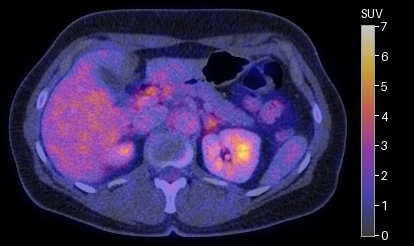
PET/CT with FDG, axial view; PET fused with CT.
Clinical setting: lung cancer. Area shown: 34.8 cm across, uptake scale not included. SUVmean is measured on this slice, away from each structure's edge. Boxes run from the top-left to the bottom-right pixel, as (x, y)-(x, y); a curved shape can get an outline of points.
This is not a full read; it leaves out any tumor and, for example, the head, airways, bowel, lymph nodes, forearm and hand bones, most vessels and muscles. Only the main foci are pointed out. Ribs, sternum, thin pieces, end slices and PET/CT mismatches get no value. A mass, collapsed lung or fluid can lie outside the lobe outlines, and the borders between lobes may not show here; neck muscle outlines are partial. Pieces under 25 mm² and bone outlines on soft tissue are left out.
The slice passes through the abdomen.
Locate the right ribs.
At (37, 89)-(47, 107) and (36, 142)-(44, 161) and (108, 180)-(122, 185) and (76, 183)-(93, 191).
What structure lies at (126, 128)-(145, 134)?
Right adrenal gland.
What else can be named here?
Aorta: (174, 111)-(198, 133); SUVmean about 2.4, similar to the liver
Vertebra: (182, 154)-(192, 164) and (157, 180)-(184, 211)
Pancreas: outline (200, 86) (218, 91) (247, 114) (252, 124) (225, 121) (214, 113) (211, 103) (198, 94) (174, 91); SUVmean about 1.6, below the liver
Left ribs: (313, 105)-(319, 121) and (299, 154)-(309, 171) and (206, 179)-(225, 184) and (248, 186)-(269, 195)
Right deep back muscles: (96, 185)-(164, 221); SUVmean about 0.9
Inferior vena cava: (133, 106)-(167, 130); SUVmean about 2.0, below the liver
Left deep back muscles: (177, 182)-(241, 222); SUVmean about 0.9
Right kidney: (103, 142)-(135, 167); SUVmean about 3.4, above the liver
Left kidney: (202, 129)-(261, 182); SUVmean about 3.3, above the liver
Spleen: (260, 135)-(307, 184); SUVmean about 1.8, below the liver
Stomach: (183, 49)-(252, 88); SUVmean about 0.3, well below the liver
Left adrenal gland: (203, 115)-(222, 128)
Liver: (42, 49)-(138, 181) and (146, 57)-(205, 90); SUVmean about 2.7
Gallbladder: (100, 69)-(125, 101); SUVmean about 0.9, well below the liver
Portal and splenic vein: (137, 95)-(156, 107) and (203, 102)-(212, 111)
Increased uptake in or close to the left kidney lies at (236, 141)-(249, 160); peak SUV 5.7 in this picture.